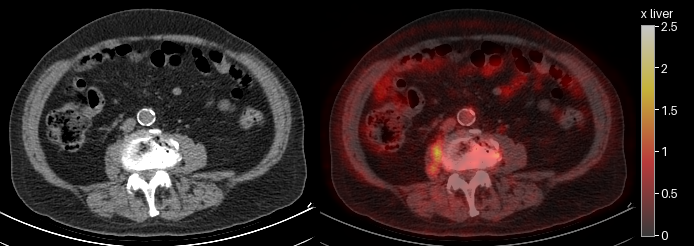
FDG PET/CT, axial view; CT on the left, PET fused with CT on the right.
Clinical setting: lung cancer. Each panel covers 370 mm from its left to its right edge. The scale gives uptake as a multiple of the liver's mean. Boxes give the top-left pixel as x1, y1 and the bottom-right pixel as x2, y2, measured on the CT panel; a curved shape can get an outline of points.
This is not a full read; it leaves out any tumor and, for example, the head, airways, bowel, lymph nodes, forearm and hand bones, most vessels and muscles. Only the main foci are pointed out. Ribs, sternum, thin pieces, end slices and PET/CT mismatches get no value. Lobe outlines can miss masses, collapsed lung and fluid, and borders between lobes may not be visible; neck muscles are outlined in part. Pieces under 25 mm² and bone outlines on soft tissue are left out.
Abdominal level.
| Structure | Location | Uptake |
|---|---|---|
| aorta | x1=137 y1=108 x2=155 y2=124 | mean uptake 0.6 times the liver's |
| inferior vena cava | x1=121 y1=119 x2=135 y2=132 | - |
| left deep back muscles | x1=158 y1=181 x2=220 y2=219 | mean uptake 0.3 times the liver's |
| right deep back muscles | x1=90 y1=190 x2=146 y2=220 | mean uptake 0.5 times the liver's |
| left psoas | x1=178 y1=136 x2=204 y2=170 | mean uptake 0.3 times the liver's |
| right psoas | x1=106 y1=144 x2=119 y2=178 | mean uptake 1.0 times the liver's |
| vertebrae (parts of two levels) | x1=123 y1=140 x2=173 y2=169 and x1=157 y1=171 x2=170 y2=186 and x1=127 y1=174 x2=137 y2=189 and outline 156,175 163,183 157,184 154,188 153,207 157,213 152,216 145,192 139,187 134,188 133,183 137,178 149,184 | - |